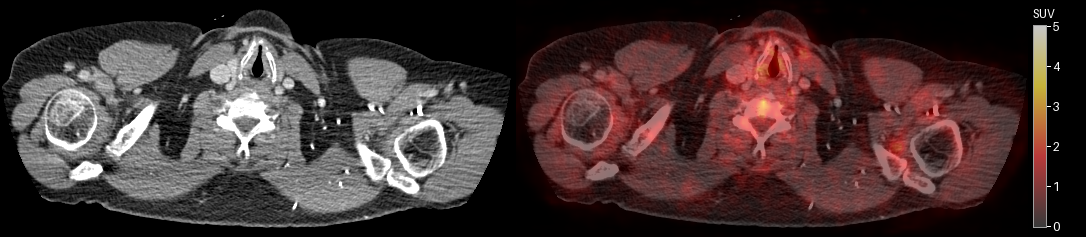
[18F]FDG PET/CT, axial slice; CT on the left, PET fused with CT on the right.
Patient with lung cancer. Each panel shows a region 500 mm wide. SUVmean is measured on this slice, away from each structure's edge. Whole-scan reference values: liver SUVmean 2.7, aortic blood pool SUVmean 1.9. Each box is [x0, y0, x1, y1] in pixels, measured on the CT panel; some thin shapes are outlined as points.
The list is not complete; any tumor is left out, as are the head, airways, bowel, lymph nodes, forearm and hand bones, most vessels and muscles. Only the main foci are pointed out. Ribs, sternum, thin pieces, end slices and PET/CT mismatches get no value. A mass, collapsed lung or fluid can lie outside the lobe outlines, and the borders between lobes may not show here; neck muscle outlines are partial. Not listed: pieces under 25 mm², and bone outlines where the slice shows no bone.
The slice passes through the middle of the neck.
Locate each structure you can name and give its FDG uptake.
The left thyroid lobe is at [279, 70, 282, 80]. The right thyroid lobe is at [228, 58, 237, 81]. The left deep back muscles (part) are at [252, 134, 277, 162], SUVmean 0.8. The right deep back muscles (part) are at [204, 130, 234, 161], SUVmean 1.1. Left clavicle [358, 145, 389, 178]: SUVmean 1.1. Right clavicle, outline 149,106 153,107 151,115 132,144 118,155 109,152 106,147 117,133, SUVmean 1.1. The left humerus is at [394, 119, 445, 177], SUVmean 0.5. Right humerus, [45, 90, 97, 150], SUVmean 0.5. The left scapula is at [386, 162, 417, 192], SUVmean 0.7. The right scapula is at [71, 161, 101, 178], SUVmean 0.5. The cervical vertebrae (parts of two levels) are at outline 237,99 262,102 266,116 277,114 271,129 261,130 248,140 248,155 243,149 238,153 241,139 237,133 217,122 228,119 231,106 224,104 226,100 233,102 and [217, 116, 227, 119], SUVmean 1.8.